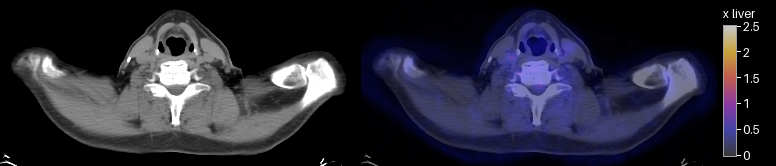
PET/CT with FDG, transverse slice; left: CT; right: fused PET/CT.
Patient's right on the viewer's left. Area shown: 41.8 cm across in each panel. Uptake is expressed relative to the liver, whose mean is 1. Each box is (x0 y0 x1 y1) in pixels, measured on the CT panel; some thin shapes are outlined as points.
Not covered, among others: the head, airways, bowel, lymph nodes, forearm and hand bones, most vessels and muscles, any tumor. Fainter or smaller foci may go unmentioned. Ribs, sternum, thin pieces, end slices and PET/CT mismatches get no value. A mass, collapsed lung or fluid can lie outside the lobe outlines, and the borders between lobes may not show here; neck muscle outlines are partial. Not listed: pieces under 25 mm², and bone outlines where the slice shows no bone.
Lower neck.
| Structure | Location | Uptake |
|---|---|---|
| left paraspinal muscles (part) | (182 100 208 128) | about 0.3 x liver |
| right paraspinal muscles (part) | (142 99 167 125) | about 0.3 x liver |
| left clavicle | (273 66 306 88) | about 0.1 x liver |
| right clavicle | (43 59 56 73) | - |
| left scapula | (304 61 333 102) | - |
| cervical vertebrae (parts of three levels) | (167 62 178 64) and (150 62 199 84) and outline 153,83 163,87 172,96 181,95 188,86 196,83 209,88 191,93 184,99 178,115 179,122 174,125 171,99 166,95 154,95 144,87 | about 0.5 x liver |